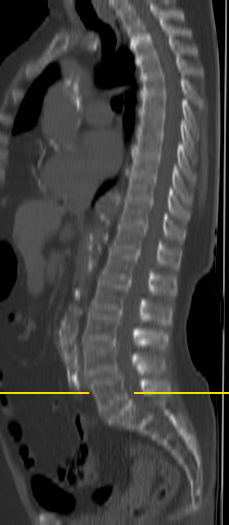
Sagittal CT along the spine; the yellow line, broken over the vertebra, marks the level of the next picture.
The slice is at L5.
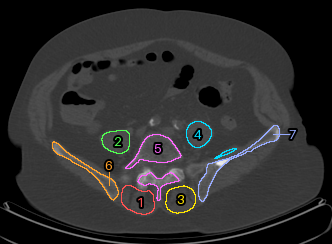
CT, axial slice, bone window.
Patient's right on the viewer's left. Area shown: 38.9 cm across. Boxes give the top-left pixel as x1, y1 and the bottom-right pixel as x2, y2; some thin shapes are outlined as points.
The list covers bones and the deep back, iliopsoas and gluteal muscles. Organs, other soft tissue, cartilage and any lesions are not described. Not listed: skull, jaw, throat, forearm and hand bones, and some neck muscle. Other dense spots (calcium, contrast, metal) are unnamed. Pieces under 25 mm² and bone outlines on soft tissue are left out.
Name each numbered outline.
1: right deep back muscles
2: right psoas
3: left deep back muscles
4: left iliopsoas
5: L5 vertebra
6: right ilium
7: left ilium
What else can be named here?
Sacrum: x1=186 y1=164 x2=206 y2=175 and x1=121 y1=176 x2=128 y2=181
Left gluteus medius: outline 267,143 272,143 274,149 264,161 233,184 218,191 212,190 213,182 225,166
Right gluteus medius: outline 58,157 87,171 102,190 94,190 64,169 57,163